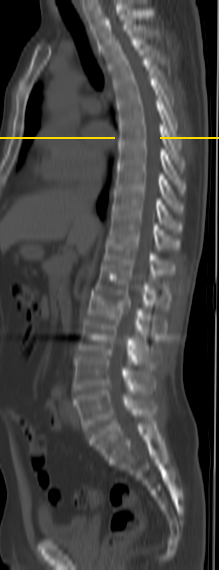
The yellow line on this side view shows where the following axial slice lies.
The line crosses the T7 vertebral body.
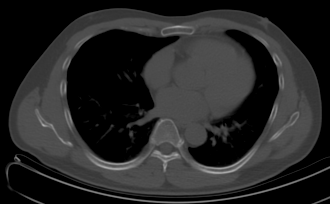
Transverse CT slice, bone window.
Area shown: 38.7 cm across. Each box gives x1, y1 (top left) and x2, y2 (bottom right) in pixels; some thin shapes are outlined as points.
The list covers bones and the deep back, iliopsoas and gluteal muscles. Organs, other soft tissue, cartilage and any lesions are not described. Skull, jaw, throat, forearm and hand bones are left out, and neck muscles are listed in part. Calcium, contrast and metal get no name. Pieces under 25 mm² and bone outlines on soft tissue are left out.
On this slice:
Part of T6: x1=163 y1=162 x2=166 y2=170
T7 vertebra: x1=152 y1=119 x2=180 y2=146 and x1=151 y1=151 x2=180 y2=161
Left 4th rib: x1=255 y1=36 x2=268 y2=47
Left 5th rib: x1=273 y1=55 x2=281 y2=66
Left 6th rib: x1=279 y1=76 x2=283 y2=89
Left 7th rib: x1=269 y1=104 x2=277 y2=124
Left 8th rib: outline 181,145 190,159 198,164 216,168 231,166 253,149 255,151 237,169 214,174 194,168 181,153
Right 4th rib: x1=74 y1=37 x2=89 y2=49
Right 5th rib: x1=63 y1=58 x2=69 y2=70
Right 6th rib: x1=60 y1=81 x2=65 y2=96
Right 7th rib: x1=65 y1=110 x2=73 y2=131
Right 8th rib: outline 151,143 152,148 148,155 139,164 127,169 109,169 99,166 87,155 89,153 105,162 123,164 144,154
Sternum: x1=161 y1=25 x2=194 y2=35
Left scapula: x1=270 y1=112 x2=298 y2=141
Right scapula: x1=36 y1=110 x2=72 y2=146
Left deep back muscles: x1=169 y1=161 x2=197 y2=182
Right deep back muscles: x1=135 y1=159 x2=161 y2=181